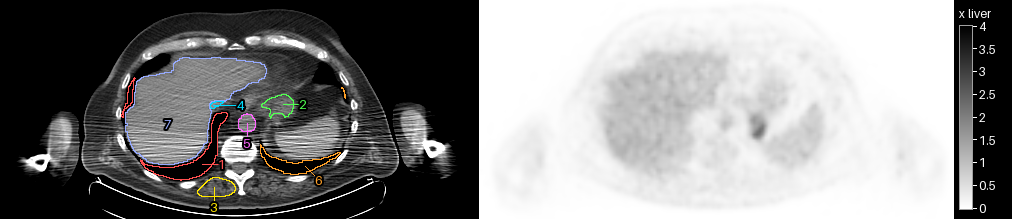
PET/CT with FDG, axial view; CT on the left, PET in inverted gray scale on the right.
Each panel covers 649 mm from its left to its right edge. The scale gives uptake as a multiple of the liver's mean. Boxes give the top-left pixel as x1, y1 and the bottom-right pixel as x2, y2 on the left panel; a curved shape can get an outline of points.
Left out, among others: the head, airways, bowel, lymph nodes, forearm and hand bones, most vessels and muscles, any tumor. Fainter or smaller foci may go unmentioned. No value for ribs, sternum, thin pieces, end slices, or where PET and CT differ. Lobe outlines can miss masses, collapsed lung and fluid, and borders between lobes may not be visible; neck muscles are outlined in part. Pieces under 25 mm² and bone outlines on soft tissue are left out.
Lower chest and upper abdomen.
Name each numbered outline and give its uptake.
1: right lower lobe, mean uptake 0.6 times the liver's
2: stomach, mean uptake 0.7 times the liver's
3: right deep back muscles, mean uptake 0.3 times the liver's
4: inferior vena cava
5: aorta, mean uptake 0.8 times the liver's
6: left lower lobe
7: liver, here 1.0 times the whole liver's mean
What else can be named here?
Right middle lobe: outline 160,54 167,55 163,64 135,77 148,61
Left upper lobe: x1=315 y1=64 x2=339 y2=85
Spleen: x1=275 y1=115 x2=338 y2=158; mean uptake 0.7 times the liver's
Left deep back muscles: x1=245 y1=175 x2=290 y2=196; mean uptake 0.3 times the liver's
Left humerus: x1=424 y1=139 x2=437 y2=155
Right humerus: x1=39 y1=156 x2=49 y2=166
Sternum: x1=229 y1=43 x2=242 y2=49
Vertebrae (parts of two levels): x1=223 y1=136 x2=255 y2=154 and x1=229 y1=151 x2=248 y2=161 and outline 231,172 239,176 246,172 252,173 252,175 246,178 242,183 242,194 239,193 240,188 237,182 226,175
Right ribs: x1=122 y1=74 x2=129 y2=87 and x1=117 y1=108 x2=120 y2=117 and x1=118 y1=135 x2=124 y2=148 and x1=144 y1=170 x2=159 y2=180 and x1=180 y1=182 x2=195 y2=187
Left ribs: x1=339 y1=72 x2=348 y2=84 and x1=351 y1=100 x2=356 y2=109 and x1=352 y1=121 x2=357 y2=132 and x1=336 y1=150 x2=347 y2=163 and x1=287 y1=176 x2=306 y2=181
Further areas of uptake in the abdomen or pelvis: x1=276 y1=128 x2=283 y2=135; peak uptake 2.3 times the liver's mean.